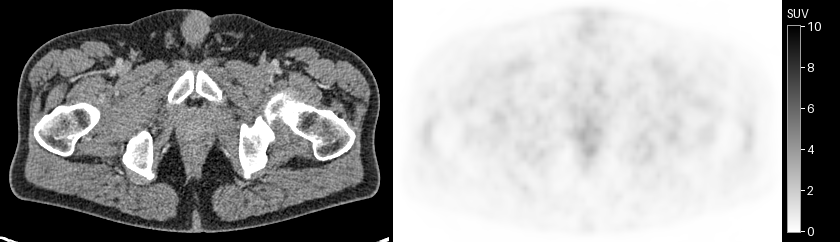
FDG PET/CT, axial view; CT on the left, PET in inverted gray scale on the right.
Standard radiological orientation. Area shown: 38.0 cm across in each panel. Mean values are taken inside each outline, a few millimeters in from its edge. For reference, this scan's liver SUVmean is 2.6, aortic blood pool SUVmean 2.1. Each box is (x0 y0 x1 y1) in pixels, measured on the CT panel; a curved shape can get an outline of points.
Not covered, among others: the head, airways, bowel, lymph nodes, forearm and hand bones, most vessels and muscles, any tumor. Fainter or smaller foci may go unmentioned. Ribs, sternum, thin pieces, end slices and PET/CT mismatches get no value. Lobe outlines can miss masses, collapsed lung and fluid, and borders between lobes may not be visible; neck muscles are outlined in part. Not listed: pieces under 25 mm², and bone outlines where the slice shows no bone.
Pelvis.
Anatomy and uptake:
Left gluteus maximus: (215 159 359 219); mean SUV 0.5
Right gluteus maximus: (30 154 174 218); mean SUV 0.6
Left iliopsoas muscle: (288 74 320 101); mean SUV 0.9
Right iliopsoas muscle: (75 74 105 96); mean SUV 1.1
Left ischium: (238 120 273 178); mean SUV 1.3
Left pelvic bone: (197 71 220 102); mean SUV 1.7
Right ischium: (123 131 153 179); mean SUV 1.2
Right pubis: (169 71 193 104); mean SUV 1.3
Left femur: (265 93 354 160); mean SUV 0.7
Right femur: (34 103 99 155); mean SUV 0.6